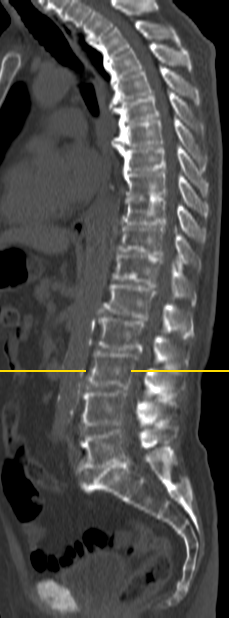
Sagittal CT along the spine; the yellow line, broken over the vertebra, marks the level of the next picture.
Level: L3.
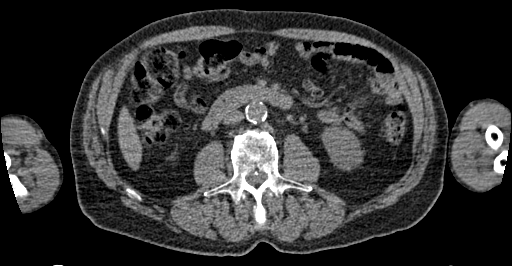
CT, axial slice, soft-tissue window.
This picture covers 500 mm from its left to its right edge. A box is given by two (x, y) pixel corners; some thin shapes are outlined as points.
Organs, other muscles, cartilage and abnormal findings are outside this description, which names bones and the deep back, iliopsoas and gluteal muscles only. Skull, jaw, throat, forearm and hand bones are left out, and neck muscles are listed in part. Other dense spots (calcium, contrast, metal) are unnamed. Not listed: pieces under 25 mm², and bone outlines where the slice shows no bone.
On this slice:
- L3: outline (248, 132) (268, 133) (277, 150) (277, 172) (283, 178) (311, 187) (310, 191) (304, 191) (289, 186) (275, 194) (270, 186) (266, 186) (260, 192) (262, 219) (257, 219) (257, 200) (248, 189) (243, 189) (237, 200) (228, 191) (204, 195) (234, 177) (231, 152) (235, 136)
- Right rib 12: (127, 189)-(139, 199)
- Left paraspinal muscles: (268, 193)-(339, 237)
- Right paraspinal muscles: (175, 196)-(253, 239)
- Left psoas muscle: (283, 135)-(317, 180)
- Right psoas muscle: (194, 143)-(223, 185)